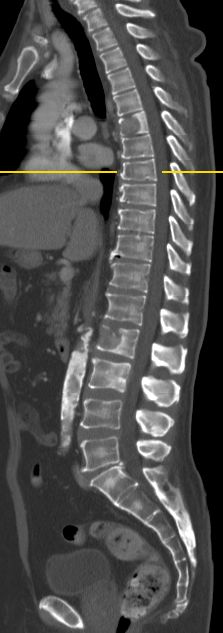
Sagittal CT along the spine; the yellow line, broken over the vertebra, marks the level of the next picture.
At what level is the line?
The slice is at T8.
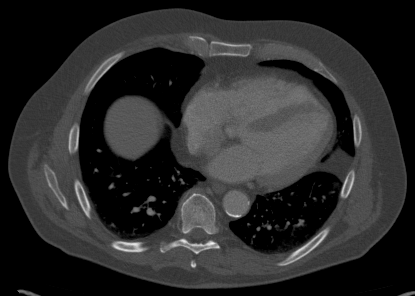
Axial CT, bone window.
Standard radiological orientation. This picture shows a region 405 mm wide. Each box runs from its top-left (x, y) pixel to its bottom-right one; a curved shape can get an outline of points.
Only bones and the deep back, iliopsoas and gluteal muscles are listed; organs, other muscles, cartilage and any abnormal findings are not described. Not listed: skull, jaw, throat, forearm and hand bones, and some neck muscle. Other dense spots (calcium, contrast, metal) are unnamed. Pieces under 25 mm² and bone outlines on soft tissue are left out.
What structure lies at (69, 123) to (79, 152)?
Right 6th rib.
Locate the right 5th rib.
Outline (123, 51) (125, 51) (123, 55) (109, 66) (91, 86) (91, 89) (86, 90) (87, 83) (98, 68) (109, 57) (116, 56).
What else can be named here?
Left 8th rib: outline (327, 227) (330, 227) (330, 230) (310, 252) (288, 264) (278, 264) (291, 257) (295, 251)
Left 6th rib: (354, 114) to (360, 145)
Sternum: (209, 40) to (250, 56)
Right deep back muscles: (144, 248) to (189, 267)
Right 8th rib: (112, 240) to (145, 252)
Part of T7: (190, 260) to (196, 267)
Left deep back muscles: (201, 251) to (253, 270)
Right 7th rib: (75, 179) to (89, 216)
Left 7th rib: (341, 170) to (354, 196)
Right scapula: outline (45, 165) (54, 173) (67, 208) (62, 205) (48, 185) (44, 172)
Left 5th rib: (315, 63) to (334, 81)
T8 vertebra: (181, 193) to (217, 233) and (161, 239) to (219, 253)